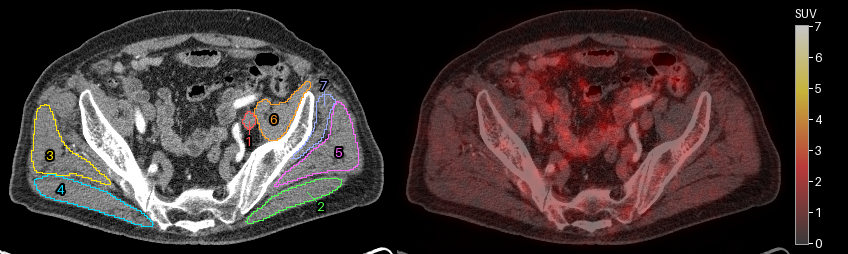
18F-FDG PET/CT, axial view; CT on the left, PET fused with CT on the right.
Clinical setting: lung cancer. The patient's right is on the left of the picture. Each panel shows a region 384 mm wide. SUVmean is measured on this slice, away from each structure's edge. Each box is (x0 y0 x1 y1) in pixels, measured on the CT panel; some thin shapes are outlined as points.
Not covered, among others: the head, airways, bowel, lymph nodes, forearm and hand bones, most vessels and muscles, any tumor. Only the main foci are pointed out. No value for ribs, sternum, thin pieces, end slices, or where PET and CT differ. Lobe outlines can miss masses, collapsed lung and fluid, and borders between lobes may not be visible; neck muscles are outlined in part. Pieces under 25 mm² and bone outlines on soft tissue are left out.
Pelvic level.
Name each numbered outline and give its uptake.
1: left iliac vein
2: left gluteus maximus, SUVmean about 0.8
3: right gluteus medius, SUVmean about 0.8
4: right gluteus maximus, SUVmean about 0.7
5: left gluteus medius, SUVmean about 0.8
6: left iliopsoas, SUVmean about 0.6
7: left gluteus minimus, SUVmean about 0.7
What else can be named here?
Left iliac artery: (244 94 256 103)
Right iliac artery: (136 110 144 132)
Right iliac vein: (145 108 153 120)
Right gluteus minimus: outline 62,94 70,94 79,133 101,163 68,141 56,110 57,99; SUVmean about 0.7
Right iliopsoas: outline 79,79 129,105 132,123 124,135 111,126 90,91 76,86; SUVmean about 0.7
Left ilium: outline 307,91 313,94 309,135 284,162 263,195 242,214 254,150 267,142 277,141 287,132; SUVmean about 1.2
Right ilium: outline 85,90 89,91 107,123 126,142 143,171 149,191 146,203 136,200 131,185 108,166 85,138 79,106 80,94; SUVmean about 1.0
Sacrum: outline 251,154 252,163 240,207 236,207 229,223 214,217 212,226 196,230 177,226 176,222 185,218 184,211 178,207 166,211 170,224 164,229 151,217 148,201 153,187 156,198 168,204 190,188 213,188 212,198 223,201 228,195 225,185; SUVmean about 1.1